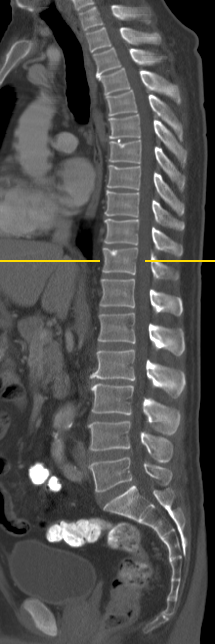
Sagittal CT along the spine; the yellow line, broken over the vertebra, marks the level of the next picture.
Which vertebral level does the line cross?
The slice is at T11.
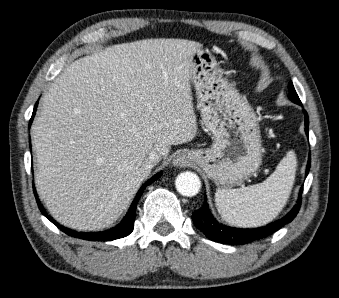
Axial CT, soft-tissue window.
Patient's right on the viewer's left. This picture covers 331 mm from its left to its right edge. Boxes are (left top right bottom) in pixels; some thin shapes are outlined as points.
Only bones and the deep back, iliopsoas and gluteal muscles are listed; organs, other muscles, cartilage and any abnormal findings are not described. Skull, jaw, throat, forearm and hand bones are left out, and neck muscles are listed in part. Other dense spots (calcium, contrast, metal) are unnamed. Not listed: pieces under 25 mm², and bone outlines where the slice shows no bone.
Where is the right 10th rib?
At (42 215 57 232).
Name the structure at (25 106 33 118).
Right 8th rib.
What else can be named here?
Right 9th rib: (25 152 30 172)
T11 vertebra: (139 189 189 248)
Right deep back muscles: (78 246 161 274)
Left 11th rib: (207 241 234 252) and (183 219 192 233)
Left 7th rib: (292 78 304 101)
Left 10th rib: (272 229 285 242)
Left deep back muscles: (169 246 247 275)
Left 8th rib: (309 130 315 145)
Right 11th rib: outline 137,221 141,223 143,231 132,243 124,246 106,243 130,235
Left 9th rib: (305 173 311 192)
Right 7th rib: (46 68 57 78)